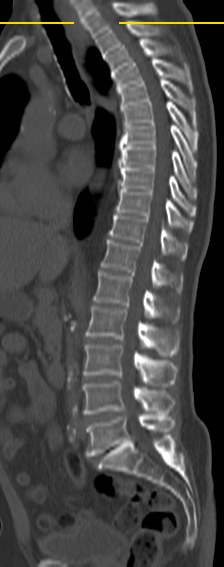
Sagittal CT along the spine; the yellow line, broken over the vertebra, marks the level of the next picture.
The line crosses the T1 vertebral body.
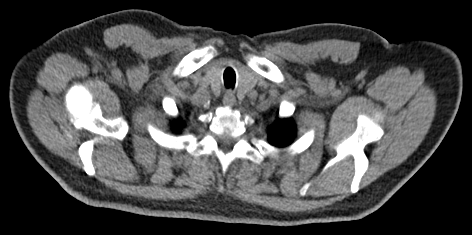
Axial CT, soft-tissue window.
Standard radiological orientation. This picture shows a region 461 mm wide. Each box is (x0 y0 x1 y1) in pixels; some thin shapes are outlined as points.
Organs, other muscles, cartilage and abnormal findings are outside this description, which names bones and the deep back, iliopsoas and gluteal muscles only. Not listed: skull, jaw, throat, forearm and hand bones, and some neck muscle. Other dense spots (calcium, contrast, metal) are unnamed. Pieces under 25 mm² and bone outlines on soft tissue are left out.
Anatomy:
- Part of C7: (216 108 228 110)
- T1 vertebra: (210 111 245 135)
- Part of T2: (218 141 261 169) and (189 136 215 155)
- Left 1st rib: (279 99 294 116)
- Left 2nd rib: (284 131 312 153) and (252 140 280 155)
- Right 1st rib: (164 99 177 115) and (199 114 211 120)
- Right 2nd rib: (150 127 197 147)
- Left clavicle: (248 56 284 83)
- Right clavicle: (172 47 213 75)
- Left humerus: (369 111 382 122)
- Right humerus: (65 84 97 119)
- Left scapula: outline 363,114 375,120 383,132 363,148 368,166 357,189 351,190 355,168 353,159 346,157 337,161 302,193 304,187 319,176 318,171 328,160 337,155 334,146 355,130 357,120
- Right scapula: outline 96,105 107,119 122,117 127,130 120,138 102,137 94,143 91,174 85,170 78,154 79,147 91,138 91,134 71,120 88,115
- Left deep back muscles: (229 159 263 192)
- Right deep back muscles: (184 156 218 186)